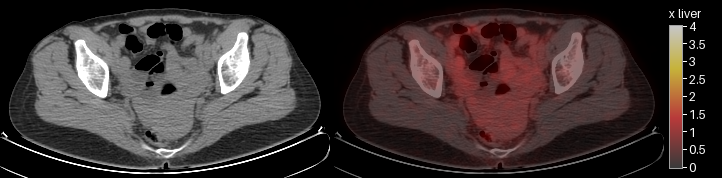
PET/CT with FDG, axial slice; left: CT; right: fused PET/CT.
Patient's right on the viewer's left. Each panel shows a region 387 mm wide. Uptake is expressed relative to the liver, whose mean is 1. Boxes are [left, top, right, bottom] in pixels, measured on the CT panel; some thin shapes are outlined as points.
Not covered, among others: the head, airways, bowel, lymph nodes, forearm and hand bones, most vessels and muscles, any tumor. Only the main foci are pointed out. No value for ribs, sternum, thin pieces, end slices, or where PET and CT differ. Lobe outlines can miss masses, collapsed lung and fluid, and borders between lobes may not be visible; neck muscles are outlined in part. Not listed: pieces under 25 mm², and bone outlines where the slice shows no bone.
The slice passes through the pelvis.
The left external iliac or femoral artery is at [202, 43, 209, 57]. Right external iliac artery at [112, 44, 118, 53]. The left external iliac or femoral vein is at [203, 53, 210, 67]. Right external iliac or femoral vein: [114, 54, 118, 72]. Left gluteus maximus, outline 281,89 290,91 293,96 293,104 285,113 244,124 210,145 196,144 205,128 234,105, mean uptake 0.2 times the liver's. The right gluteus maximus is at outline 40,93 54,99 70,100 113,118 140,145 143,153 132,152 91,131 48,120 37,107, mean uptake 0.2 times the liver's. The left gluteus medius is at [254, 35, 287, 92], mean uptake 0.2 times the liver's. Right gluteus medius, [34, 48, 69, 98], mean uptake 0.2 times the liver's. Left gluteus minimus, [241, 34, 264, 89], mean uptake 0.2 times the liver's. Right gluteus minimus [54, 44, 86, 90]: mean uptake 0.2 times the liver's. Left iliopsoas [210, 20, 247, 57]: mean uptake 0.2 times the liver's. Right iliopsoas [71, 29, 112, 65]: mean uptake 0.3 times the liver's. Left ilium and acetabulum [218, 33, 249, 93]: mean uptake 0.4 times the liver's. Right ilium, [75, 40, 108, 97], mean uptake 0.5 times the liver's. Coccyx or lowest sacrum: [143, 144, 186, 157].